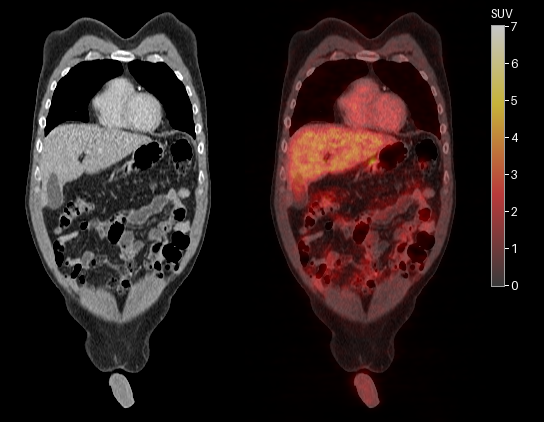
18F-FDG PET/CT, coronal view; CT on the left, PET fused with CT on the right.
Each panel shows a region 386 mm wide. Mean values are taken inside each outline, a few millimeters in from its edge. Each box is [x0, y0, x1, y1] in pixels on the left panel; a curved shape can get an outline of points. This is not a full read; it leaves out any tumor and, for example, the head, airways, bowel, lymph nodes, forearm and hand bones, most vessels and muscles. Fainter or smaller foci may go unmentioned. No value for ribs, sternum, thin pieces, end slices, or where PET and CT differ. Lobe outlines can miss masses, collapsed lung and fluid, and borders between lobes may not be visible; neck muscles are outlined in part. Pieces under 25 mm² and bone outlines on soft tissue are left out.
The plane lies in the front part of the trunk.
Outlined structures:
- Gallbladder: [47, 174, 62, 207]; mean SUV 1.9, below the liver
- Liver: [40, 124, 150, 205]; mean SUV 3.1
- Middle lobe of the right lung: [45, 83, 102, 132]; mean SUV 0.4, well below the liver
- Upper lobe of the left lung: [129, 62, 193, 136]; mean SUV 0.4, well below the liver
- Upper lobe of the right lung: [54, 60, 122, 91]; mean SUV 0.4, well below the liver
- Stomach with its contents: [121, 141, 163, 175]; mean SUV 1.0, well below the liver
- Heart muscle: outline 133,92 148,92 158,99 161,107 161,119 158,127 154,130 143,132 129,127 124,117 124,101; mean SUV 1.6, below the liver
- Left ventricle: [131, 98, 156, 127]; mean SUV 2.1, below the liver
- Right ventricle: [94, 77, 135, 128]; mean SUV 1.9, below the liver
- Sternum: [112, 51, 132, 61]
- Right ribs: [62, 68, 69, 76] and [51, 83, 55, 89] and [46, 99, 50, 108] and [39, 118, 45, 127] and [37, 141, 41, 151] and [35, 169, 38, 175]
- Left ribs: [155, 54, 161, 61] and [174, 71, 181, 80] and [186, 86, 191, 95] and [192, 105, 196, 113] and [194, 126, 200, 134] and [198, 143, 202, 153] and [199, 173, 203, 181]